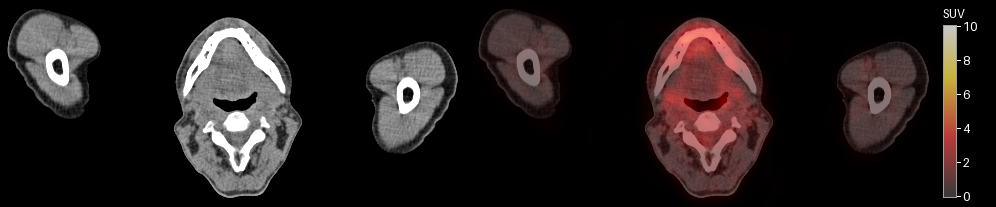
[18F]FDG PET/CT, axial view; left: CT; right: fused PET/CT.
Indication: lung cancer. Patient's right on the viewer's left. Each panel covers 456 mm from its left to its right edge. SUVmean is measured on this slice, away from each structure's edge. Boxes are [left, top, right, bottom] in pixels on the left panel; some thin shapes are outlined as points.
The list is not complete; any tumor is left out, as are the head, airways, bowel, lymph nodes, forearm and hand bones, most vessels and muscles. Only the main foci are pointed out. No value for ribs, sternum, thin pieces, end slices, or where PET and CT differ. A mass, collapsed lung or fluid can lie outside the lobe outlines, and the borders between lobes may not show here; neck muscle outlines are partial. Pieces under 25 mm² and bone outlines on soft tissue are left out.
Level of the upper cervical spine.
The left humerus is at [397, 77, 419, 113], mean SUV 0.4. Right humerus [46, 48, 68, 85]: mean SUV 0.4. Cervical vertebra [224, 112, 247, 129] and [261, 117, 267, 126] and outline 208,121 212,121 214,131 223,135 226,142 234,147 236,166 241,163 239,150 255,130 261,130 263,139 252,144 243,169 236,171 230,154 213,140 213,132 204,131: mean SUV 2.5.
There is a focus of increased uptake at the level of the upper neck, over 4 cm in front of the spine, near the midline (SUV up to 4.5 here), at [207, 27, 252, 55].